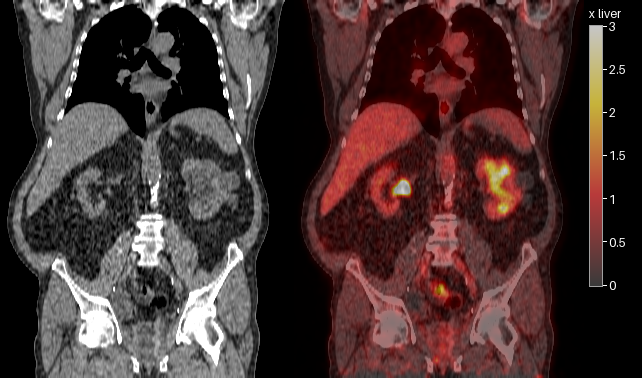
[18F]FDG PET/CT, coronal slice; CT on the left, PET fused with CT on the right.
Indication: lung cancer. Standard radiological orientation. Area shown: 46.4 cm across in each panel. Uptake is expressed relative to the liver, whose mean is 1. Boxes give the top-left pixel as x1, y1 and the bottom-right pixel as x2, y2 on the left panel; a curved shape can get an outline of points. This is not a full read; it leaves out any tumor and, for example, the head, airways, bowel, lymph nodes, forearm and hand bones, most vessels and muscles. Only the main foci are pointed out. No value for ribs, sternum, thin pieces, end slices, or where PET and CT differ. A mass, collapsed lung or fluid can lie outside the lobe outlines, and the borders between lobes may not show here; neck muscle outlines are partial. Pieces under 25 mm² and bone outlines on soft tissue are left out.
The plane lies in the middle of the trunk.
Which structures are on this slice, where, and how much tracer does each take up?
Outlined structures:
- Left adrenal gland: x1=168 y1=144 x2=173 y2=149
- Right adrenal gland: x1=119 y1=141 x2=122 y2=146
- Left kidney: x1=181 y1=159 x2=228 y2=218; mean uptake 1.6 times the liver's
- Right kidney: x1=75 y1=166 x2=105 y2=218; mean uptake 1.0 times the liver's
- Liver: outline 78,103 105,103 106,106 111,106 124,119 128,130 125,130 124,133 119,133 111,146 103,146 99,152 94,152 85,161 81,161 80,165 74,165 73,168 70,168 50,196 43,200 41,205 32,212 32,215 26,215 30,191 33,190 37,178 40,177 45,159 53,146 54,131 59,127 67,112 73,106 77,106; mean uptake on this slice 1.0 times the whole liver's mean
- Left lower lobe: x1=161 y1=78 x2=227 y2=121; mean uptake 0.3 times the liver's
- Right lower lobe: outline 119,84 128,84 130,94 140,94 142,97 145,127 141,136 140,133 130,127 122,112 115,105 110,105 109,102 83,99 82,102 75,102 71,108 67,108 67,100 72,96 72,91 106,91 107,87 118,87; mean uptake 0.3 times the liver's
- Right middle lobe: x1=73 y1=75 x2=118 y2=90
- Left upper lobe: x1=157 y1=9 x2=220 y2=83; mean uptake 0.3 times the liver's
- Right upper lobe: x1=76 y1=6 x2=150 y2=80; mean uptake 0.3 times the liver's
- Spleen: x1=170 y1=109 x2=236 y2=152; mean uptake 0.6 times the liver's
- Stomach: x1=171 y1=128 x2=175 y2=133
- Left atrium: x1=138 y1=81 x2=158 y2=96
- Aorta: x1=146 y1=150 x2=160 y2=205 and x1=157 y1=34 x2=173 y2=52; mean uptake 0.8 times the liver's
- Left iliac vein: outline 159,253 165,256 170,266 170,271 180,281 181,293 177,293 174,278 160,268 157,258
- Right iliac vein: outline 131,250 135,250 132,268 122,286 119,286 119,278 122,277
- Pulmonary artery: x1=163 y1=56 x2=179 y2=71 and x1=121 y1=72 x2=129 y2=77; mean uptake 0.7 times the liver's
- Left gluteus medius: x1=231 y1=262 x2=247 y2=321; mean uptake 0.4 times the liver's
- Right gluteus medius: x1=49 y1=281 x2=59 y2=305
- Left gluteus minimus: x1=216 y1=278 x2=231 y2=324; mean uptake 0.4 times the liver's
- Right gluteus minimus: x1=59 y1=278 x2=74 y2=315; mean uptake 0.5 times the liver's
- Left iliopsoas: x1=168 y1=222 x2=226 y2=290; mean uptake 0.3 times the liver's
- Right iliopsoas: outline 123,231 127,231 129,234 129,249 121,271 113,281 107,296 91,296 90,293 86,293 81,286 78,286 72,280 70,272 73,272 74,275 79,275 80,278 88,278 89,281 96,278 100,274 106,253 114,246 and x1=75 y1=350 x2=85 y2=371; mean uptake 0.4 times the liver's
- Left ilium and acetabulum: outline 230,244 236,244 242,258 227,272 214,297 212,305 215,309 215,315 213,318 193,318 186,325 189,343 183,343 182,340 180,343 176,343 176,331 191,291 200,291 201,287 207,287 208,284 220,277 227,265; mean uptake 0.4 times the liver's
- Left inferior pubic (ischiopubic) ramus and ischium: x1=160 y1=356 x2=167 y2=371
- Right ilium and acetabulum: outline 55,259 63,259 66,274 80,287 81,291 85,291 90,297 104,297 107,300 121,334 120,343 118,343 112,328 108,327 107,324 103,324 98,318 94,318 93,321 86,321 85,318 82,318 80,306 73,296 69,284 57,271 53,271 52,266; mean uptake 0.5 times the liver's
- Right inferior pubic (ischiopubic) ramus and ischium: x1=132 y1=356 x2=138 y2=371
- Left clavicle: x1=203 y1=0 x2=211 y2=2
- Left femur: x1=184 y1=316 x2=222 y2=365; mean uptake 0.2 times the liver's
- Right femur: x1=78 y1=316 x2=113 y2=346; mean uptake 0.3 times the liver's
- Left humerus: x1=229 y1=0 x2=258 y2=21; mean uptake 0.2 times the liver's
- Right humerus: x1=40 y1=0 x2=66 y2=18; mean uptake 0.2 times the liver's
- Left scapula: x1=231 y1=16 x2=247 y2=27 and x1=247 y1=78 x2=250 y2=105 and x1=215 y1=0 x2=224 y2=8
- Right scapula: x1=74 y1=0 x2=81 y2=8 and x1=56 y1=19 x2=61 y2=21
- Vertebrae (parts of four levels): x1=145 y1=0 x2=161 y2=11 and x1=147 y1=12 x2=156 y2=18 and x1=135 y1=222 x2=162 y2=240 and x1=133 y1=244 x2=161 y2=265; mean uptake 0.7 times the liver's
- Right ribs: x1=111 y1=0 x2=123 y2=11 and x1=92 y1=19 x2=97 y2=24 and x1=81 y1=34 x2=85 y2=40 and x1=76 y1=47 x2=80 y2=55 and x1=73 y1=59 x2=77 y2=68 and x1=70 y1=72 x2=75 y2=80 and x1=65 y1=87 x2=70 y2=99 and x1=58 y1=109 x2=63 y2=121 and x1=48 y1=137 x2=50 y2=146
- Left ribs: x1=169 y1=0 x2=185 y2=5 and x1=200 y1=19 x2=206 y2=24 and x1=212 y1=34 x2=216 y2=40 and x1=217 y1=47 x2=221 y2=52 and x1=219 y1=59 x2=222 y2=68 and x1=220 y1=75 x2=225 y2=80 and x1=223 y1=87 x2=227 y2=99 and x1=228 y1=109 x2=233 y2=118 and x1=237 y1=134 x2=240 y2=143 and x1=246 y1=169 x2=249 y2=177
On PET there is increased uptake at x1=193 y1=166 x2=214 y2=193 and x1=205 y1=203 x2=213 y2=211, in or next to the left kidney (brightest of these: peak above 3 times the liver's mean, the top of the scale). On PET there is increased uptake at x1=99 y1=181 x2=116 y2=193, in or next to the right kidney (peak above 3 times the liver's mean, the top of the scale).